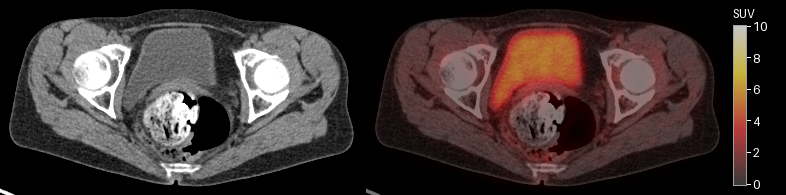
FDG PET/CT, axial slice; CT on the left, PET fused with CT on the right.
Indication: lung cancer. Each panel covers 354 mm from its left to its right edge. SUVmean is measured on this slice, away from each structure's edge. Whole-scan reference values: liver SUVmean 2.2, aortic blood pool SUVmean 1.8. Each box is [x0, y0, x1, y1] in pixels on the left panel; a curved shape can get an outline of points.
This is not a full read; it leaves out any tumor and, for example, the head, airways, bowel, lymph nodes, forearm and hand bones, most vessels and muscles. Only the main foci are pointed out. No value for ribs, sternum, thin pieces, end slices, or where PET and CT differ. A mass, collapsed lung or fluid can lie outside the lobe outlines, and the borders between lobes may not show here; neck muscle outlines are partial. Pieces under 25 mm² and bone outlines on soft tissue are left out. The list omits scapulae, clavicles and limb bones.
Pelvic level.
| Structure | Location | Uptake |
|---|---|---|
| left iliac or femoral artery | [250, 34, 258, 42] | - |
| right iliac or femoral artery | [110, 31, 116, 38] | - |
| left iliac or femoral vein | [244, 40, 252, 47] | - |
| right iliac or femoral vein | [114, 35, 121, 42] | - |
| left gluteus maximus | outline 321,108 324,130 320,135 264,151 224,170 205,170 217,154 259,129 288,115 | SUVmean 0.7 |
| right gluteus maximus | outline 40,102 87,115 107,126 141,146 152,157 156,170 145,170 87,142 62,135 43,121 | SUVmean 0.7 |
| left gluteus medius | [302, 57, 335, 110] | SUVmean 0.8 |
| right gluteus medius | [30, 46, 58, 102] | SUVmean 0.9 |
| left gluteus minimus | [291, 51, 316, 101] | SUVmean 0.8 |
| right gluteus minimus | outline 54,51 58,52 56,70 78,92 81,99 65,93 50,78 48,65 | SUVmean 1.0 |
| left iliopsoas | [256, 29, 292, 51] | SUVmean 1.0 |
| right iliopsoas | [71, 22, 109, 44] | SUVmean 0.8 |
| left hip bone | [234, 50, 288, 121] | SUVmean 1.1 |
| right hip bone | [80, 44, 130, 118] | SUVmean 0.9 |
| coccyx or lowest sacrum | [166, 163, 194, 175] | - |
There is also increased uptake at [129, 34, 211, 103] (peak SUV 5.8 in this picture).